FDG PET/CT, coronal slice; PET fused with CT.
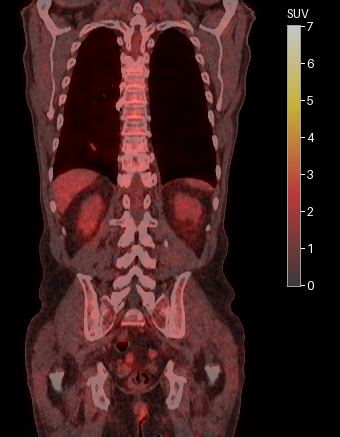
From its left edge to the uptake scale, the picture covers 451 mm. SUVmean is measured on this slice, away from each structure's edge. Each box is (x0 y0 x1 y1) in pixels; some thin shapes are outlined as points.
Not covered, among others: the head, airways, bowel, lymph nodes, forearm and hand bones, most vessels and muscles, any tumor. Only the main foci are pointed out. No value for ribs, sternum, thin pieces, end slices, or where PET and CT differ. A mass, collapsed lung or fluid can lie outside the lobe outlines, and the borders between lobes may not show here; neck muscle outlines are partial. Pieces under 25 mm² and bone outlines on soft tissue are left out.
The plane lies in the back part of the trunk.
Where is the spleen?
At (184 178 210 188).
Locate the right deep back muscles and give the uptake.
At (114 0 132 20) and (100 244 117 278); SUVmean 1.0.
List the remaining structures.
Right gluteus medius: (54 279 81 344); SUVmean 0.8
Right gluteus maximus: outline 39,384 45,398 56,409 61,421 73,429 73,436 52,436 53,428 37,397 and (34 324 51 378); SUVmean 0.8
Left lower lobe: (149 69 214 185); SUVmean 0.3, well below the liver
Right kidney: (78 195 102 235)
Right hip bone: (87 362 109 410); SUVmean 1.0
Left gluteus maximus: outline 225,336 232,341 235,349 235,389 233,390 232,400 223,416 218,436 196,436 195,426 198,420 211,412 215,399 222,395 228,383 228,375 222,363 223,356 221,352; SUVmean 0.8
Sacrum: (143 294 169 335) and (98 294 122 335) and (121 308 144 323); SUVmean 1.4
Right scapula: outline 37,0 50,0 50,5 47,9 49,18 58,28 68,28 67,31 56,36 51,51 51,76 53,79 53,95 51,99 53,113 51,117 48,117 48,111 52,95 50,57 52,38 38,12; SUVmean 0.9
Left ilium: (167 272 190 337); SUVmean 1.5
Right lower lobe: (53 66 120 183); SUVmean 0.7, well below the liver
Left upper lobe: (150 30 202 85); SUVmean 0.4, well below the liver
Left hip bone: (164 360 186 408); SUVmean 0.9
Right ribs: outline 104,21 114,21 116,27 96,25 78,37 82,28 87,24 103,23 and (117 38 122 44) and (71 43 78 52) and (120 53 125 63) and (66 60 73 70) and (121 68 124 76) and (62 77 68 89) and (120 84 122 91) and (59 96 64 106) and (116 103 118 110) and (57 116 61 128) and (52 139 57 151) and (48 167 51 181) and (117 174 121 185) and (50 201 54 211) and (62 227 63 233)
Left gluteus medius: (186 281 224 361); SUVmean 0.9
Left femur: (205 366 218 382)
Left deep back muscles: (143 0 160 20) and (153 249 169 275); SUVmean 1.1
Right upper lobe: (69 28 119 85); SUVmean 0.6, well below the liver
Vertebrae (parts of 17 levels): (133 2 141 12) and (129 15 146 25) and (116 21 133 37) and (140 24 155 37) and (123 38 130 50) and (140 38 146 55) and (125 56 145 72) and (123 73 144 89) and (120 90 146 104) and (121 105 147 119) and (121 120 148 134) and (121 137 147 151) and (121 154 149 172) and (123 173 134 187) and (139 173 150 187) and (123 195 128 207) and (144 195 149 207) and outline 123,212 128,212 128,217 134,227 132,239 127,245 126,227 120,224 112,224 111,222 112,219 119,219 and (139 212 155 245) and (118 234 124 247) and (147 234 153 247) and (163 240 167 247) and (123 246 149 267) and (116 257 120 267) and (150 259 155 267) and (117 266 151 286) and (113 279 116 288) and (151 279 155 288) and (137 285 150 299) and (114 287 128 297); SUVmean 1.8
Right ilium: (76 272 99 340); SUVmean 1.5
Left ribs: outline 184,21 191,26 192,33 189,29 183,27 182,25 168,25 165,29 157,29 156,27 157,24 160,23 183,23 and (191 38 199 48) and (147 39 153 46) and (144 53 148 63) and (196 54 203 65) and (145 69 148 78) and (201 73 208 85) and (205 92 211 102) and (208 111 213 127) and (213 135 216 149) and (150 154 152 160) and (215 165 219 177) and (151 174 155 185) and (214 197 218 209) and (206 225 209 230)
Left scapula: outline 223,0 236,0 236,5 229,22 225,24 219,36 221,45 219,74 222,89 221,102 219,110 217,110 217,101 221,89 218,78 220,47 215,36 209,31 201,29 200,26 205,28 216,27 225,12; SUVmean 1.1
Left kidney: (174 193 202 220); SUVmean 1.9, similar to the liver
Right femur: (50 371 62 389)
Liver: (52 169 96 213); SUVmean 1.9